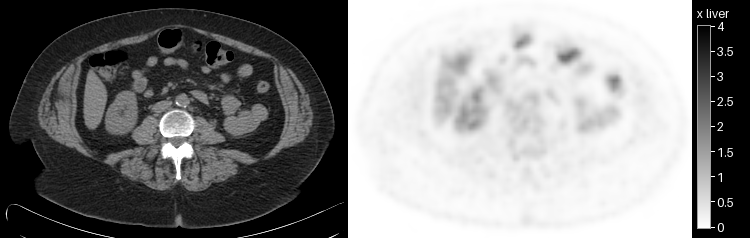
[18F]FDG PET/CT, axial slice; left: CT; right: PET, darker meaning more uptake.
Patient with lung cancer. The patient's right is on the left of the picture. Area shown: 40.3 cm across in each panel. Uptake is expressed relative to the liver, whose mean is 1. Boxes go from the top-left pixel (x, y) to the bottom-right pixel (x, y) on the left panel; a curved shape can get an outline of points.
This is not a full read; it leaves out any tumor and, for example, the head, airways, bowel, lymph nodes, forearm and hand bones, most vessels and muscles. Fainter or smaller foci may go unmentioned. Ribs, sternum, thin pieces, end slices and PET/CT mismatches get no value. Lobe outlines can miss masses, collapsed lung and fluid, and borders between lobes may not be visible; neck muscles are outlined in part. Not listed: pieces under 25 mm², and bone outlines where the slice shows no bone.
Abdominal level.
Right kidney (105, 90) to (136, 134): mean uptake 1.3 times the liver's. The liver is at (83, 70) to (107, 129), mean uptake on this slice 0.9 times the whole liver's mean. Aorta: (176, 94) to (189, 106). The inferior vena cava is at (153, 101) to (171, 111). Left deep back muscles (183, 153) to (233, 189): mean uptake 0.3 times the liver's. Right deep back muscles, (122, 154) to (173, 188), mean uptake 0.3 times the liver's. The left psoas is at (197, 118) to (221, 143), mean uptake 0.3 times the liver's. Right psoas, (132, 116) to (156, 143), mean uptake 0.3 times the liver's. Vertebrae (parts of two levels), (159, 111) to (193, 136) and outline (183, 145) (186, 146) (190, 156) (185, 155) (179, 160) (179, 178) (177, 178) (175, 160) (170, 155) (164, 157) (164, 154) (169, 146) (177, 149) and (187, 145) to (193, 155) and (162, 147) to (165, 155), mean uptake 0.7 times the liver's.
There is also increased uptake at (213, 53) to (225, 60) (peak uptake 2.4 times the liver's mean), outside the named organs.